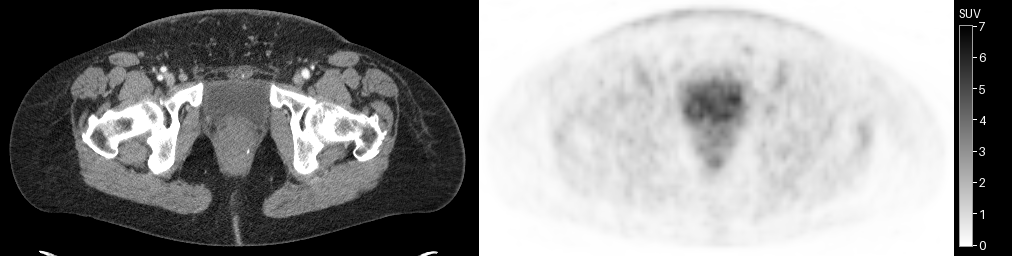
FDG PET/CT, axial slice; CT on the left, PET in inverted gray scale on the right.
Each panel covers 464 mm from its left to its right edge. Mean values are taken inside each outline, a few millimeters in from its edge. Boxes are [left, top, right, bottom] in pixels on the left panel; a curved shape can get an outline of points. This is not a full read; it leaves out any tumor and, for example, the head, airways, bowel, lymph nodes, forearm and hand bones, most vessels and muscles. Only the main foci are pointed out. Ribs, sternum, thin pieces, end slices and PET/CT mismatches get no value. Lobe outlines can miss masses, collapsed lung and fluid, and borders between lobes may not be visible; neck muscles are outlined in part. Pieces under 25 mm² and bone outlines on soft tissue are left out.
Pelvic level.
| Structure | Location | Uptake |
|---|---|---|
| urinary bladder | [204, 79, 268, 125] | peak SUV 5.5 in this picture |
| left femoral artery | [303, 70, 308, 78] | - |
| left femoral vein | [292, 73, 303, 84] | - |
| right femoral vein | [164, 73, 174, 84] | - |
| left gluteus maximus | [267, 159, 383, 216] | SUVmean 0.8 |
| right gluteus maximus | [83, 157, 208, 212] | SUVmean 0.8 |
| left iliopsoas | [317, 70, 353, 106] | SUVmean 1.1 |
| right iliopsoas | [121, 71, 153, 98] | SUVmean 0.9 |
| left acetabulum, superior pubic ramus and ischium | [269, 85, 322, 173] | SUVmean 1.3 |
| right acetabulum, superior pubic ramus and ischium | outline 198,84 203,85 202,101 197,106 181,104 177,110 179,129 173,163 168,169 154,173 149,167 152,153 149,139 172,123 164,100 | SUVmean 1.2 |
| left femur | [305, 102, 385, 160] | SUVmean 1.0 |
| right femur | [83, 100, 163, 158] | SUVmean 0.9 |
Increased uptake in or close to the urinary bladder lies at [215, 93, 260, 120]; peak SUV 5.4 in this picture.